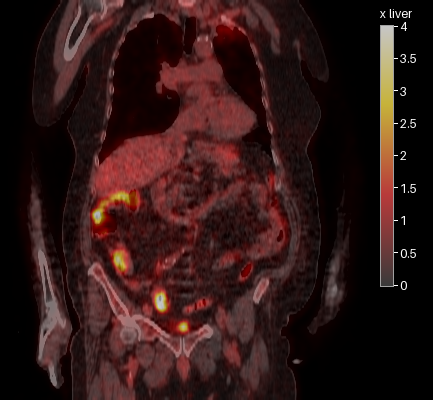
18F-FDG PET/CT, coronal reformat; PET fused with CT.
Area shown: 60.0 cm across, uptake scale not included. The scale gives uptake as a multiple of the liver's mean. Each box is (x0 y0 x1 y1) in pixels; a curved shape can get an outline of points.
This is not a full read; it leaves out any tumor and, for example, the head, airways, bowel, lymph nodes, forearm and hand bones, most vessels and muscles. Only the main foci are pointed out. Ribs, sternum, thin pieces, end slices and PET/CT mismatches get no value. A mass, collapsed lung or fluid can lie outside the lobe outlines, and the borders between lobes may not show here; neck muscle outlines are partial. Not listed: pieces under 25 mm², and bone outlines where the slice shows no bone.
The plane lies in the middle of the trunk.
Outlined structures:
- Urinary bladder: (177 322 187 330)
- Liver: (97 137 170 199) and (178 147 184 161); here 1.0 times the whole liver's mean outside the focus
- Left lower lobe: (248 131 270 155)
- Right lower lobe: (100 91 177 161); mean uptake 0.2 times the liver's
- Right middle lobe: (114 81 178 111); mean uptake 0.2 times the liver's
- Left upper lobe: (213 34 266 130); mean uptake 0.2 times the liver's
- Right upper lobe: (114 16 181 86); mean uptake 0.2 times the liver's
- Pancreas: (213 166 244 177) and (168 184 183 202)
- Stomach: (198 147 239 168); mean uptake 0.9 times the liver's
- Left thyroid lobe: (196 6 202 18)
- Myocardium: outline 219,97 238,97 242,103 246,103 252,109 255,121 253,127 247,133 243,133 242,136 229,136 228,140 224,140 223,136 215,136 214,133 210,133 208,116 218,131 226,131 227,134 230,134 231,131 241,131 250,121 248,112 241,105 238,105 237,102 218,102
- Left atrium: (189 84 206 99)
- Right atrium: (179 103 203 127); mean uptake 0.7 times the liver's
- Left ventricle: (208 103 249 133); mean uptake 0.8 times the liver's
- Aorta: (195 41 212 55); mean uptake 0.7 times the liver's
- Left external iliac or femoral artery: (218 306 224 318)
- Right iliac artery: (163 253 178 268)
- Right external iliac artery: (144 306 146 311)
- Left external iliac or femoral vein: (215 312 222 324)
- Right external iliac or femoral vein: (144 309 151 315)
- Inferior vena cava: (166 116 187 168); mean uptake 0.7 times the liver's
- Portal and splenic vein: (214 175 219 177)
- Pulmonary artery: (170 59 221 80); mean uptake 0.7 times the liver's
- Right gluteus medius: (88 287 99 324); mean uptake 0.4 times the liver's
- Right gluteus minimus: (97 281 109 324); mean uptake 0.5 times the liver's
- Left iliopsoas: (229 284 255 343); mean uptake 0.3 times the liver's
- Right iliopsoas: outline 111,281 118,287 119,291 126,294 134,305 140,309 140,315 130,315 129,309 116,296 111,286 and (111 341 124 355); mean uptake 0.5 times the liver's
- Left pubic bone: (183 325 212 355); mean uptake 0.7 times the liver's
- Left ilium: (253 278 268 302); mean uptake 0.7 times the liver's
- Right ilium, acetabulum and pubic bone: outline 93,262 98,262 104,277 112,287 115,296 125,306 130,319 133,316 141,316 142,319 148,319 149,322 153,322 157,328 165,331 170,337 179,337 181,341 179,355 175,355 169,346 159,340 158,336 155,336 154,340 138,340 138,334 134,328 130,327 129,324 122,324 111,308 103,284 96,280 92,274 88,274; mean uptake 0.7 times the liver's
- Right femur: (120 325 136 343)
- Right humerus: (64 0 102 58); mean uptake 0.2 times the liver's
- Right scapula: (101 0 122 18)
- Vertebrae (parts of two levels): (190 0 194 2) and (179 0 191 5)
- Right ribs: (144 12 153 18) and (110 69 113 77) and (110 84 113 93) and (107 106 110 118) and (101 131 104 140) and (95 156 97 165)
- Left ribs: (221 19 230 24) and (261 78 264 90) and (262 97 266 108) and (267 122 271 133) and (272 150 277 165)
There is a focus of increased uptake over the liver (peak uptake 3.3 times the liver's mean), at (110 191 137 202).
There is increased uptake outside the named organs at (113 250 125 271) (peak uptake 3.7 times the liver's mean). Uptake is also increased at (92 200 107 224) and (155 291 167 311) (brightest of these: peak over 4 x liver, where the scale ends).